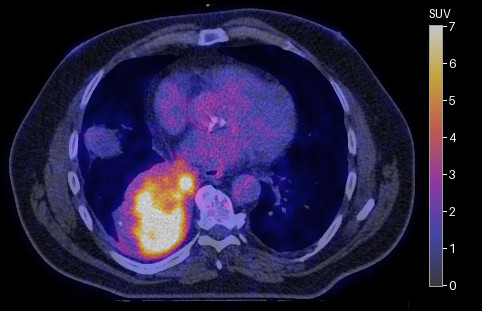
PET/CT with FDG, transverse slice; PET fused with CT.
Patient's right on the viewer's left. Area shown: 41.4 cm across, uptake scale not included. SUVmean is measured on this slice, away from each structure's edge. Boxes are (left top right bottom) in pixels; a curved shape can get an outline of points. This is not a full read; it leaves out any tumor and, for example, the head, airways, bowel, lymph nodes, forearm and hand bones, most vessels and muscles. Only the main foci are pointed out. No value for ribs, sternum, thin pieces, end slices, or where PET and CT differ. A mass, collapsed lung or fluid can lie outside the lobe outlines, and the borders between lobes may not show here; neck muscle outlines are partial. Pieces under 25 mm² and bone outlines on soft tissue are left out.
The slice passes through the chest.
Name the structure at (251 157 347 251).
Left lower lobe.
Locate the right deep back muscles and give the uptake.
At (177 248 213 276); SUVmean about 0.7.
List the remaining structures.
Myocardium: outline 260,81 282,81 295,92 298,100 295,134 281,151 270,156 260,156 252,146 279,133 285,120 282,97 276,91 265,91 239,110 228,102 228,98; SUVmean about 1.4
Right upper lobe: (83 95 101 128) and (79 135 88 160)
Right middle lobe: (86 57 173 180) and (79 155 90 176)
Right atrium: (152 77 188 133); SUVmean about 1.9
Left atrium: (182 125 251 167); SUVmean about 2.2
Left ribs: (285 41 298 53) and (329 78 347 110) and (348 128 355 153) and (346 171 355 197) and (299 215 341 260)
Sternum: (199 28 227 44)
Left scapula: (357 200 373 219)
Left upper lobe: outline 246,46 276,46 293,52 312,64 328,81 341,104 342,124 347,135 345,165 322,156 293,167 279,164 302,133 299,101 296,92 278,74 225,50; SUVmean about 0.5
Left ventricle: (223 92 284 145); SUVmean about 1.7
Vertebrae (parts of two levels): (196 186 236 228) and (199 235 238 251) and (217 261 221 267); SUVmean about 1.8
Right ventricle: (189 63 262 97); SUVmean about 1.5
Aorta: (231 174 261 202) and (188 95 211 124); SUVmean about 2.1
Left deep back muscles: (223 248 264 270); SUVmean about 0.6
Right lower lobe: (85 175 131 235)
Right ribs: (82 69 102 103) and (69 131 76 157) and (68 171 78 193) and (79 206 91 228) and outline 194,239 183,259 153,273 131,270 109,253 114,252 140,265 155,265
An area of increased uptake lies in the chest, right of the midline, covering (131 161 195 256); peak over SUV 7, where the scale ends.